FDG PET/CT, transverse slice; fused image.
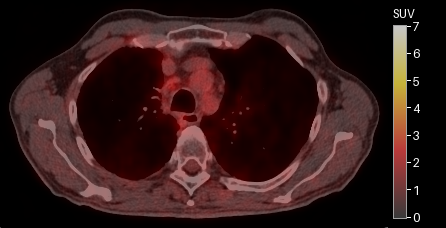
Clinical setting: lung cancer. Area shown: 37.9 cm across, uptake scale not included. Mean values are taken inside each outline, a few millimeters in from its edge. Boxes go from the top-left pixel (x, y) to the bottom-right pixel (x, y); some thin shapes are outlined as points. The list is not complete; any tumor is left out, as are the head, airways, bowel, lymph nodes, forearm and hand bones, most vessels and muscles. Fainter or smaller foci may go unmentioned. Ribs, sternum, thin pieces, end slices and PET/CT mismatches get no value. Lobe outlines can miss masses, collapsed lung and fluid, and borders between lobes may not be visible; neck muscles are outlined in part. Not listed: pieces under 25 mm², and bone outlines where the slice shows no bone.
Chest.
[{"structure": "right lower lobe", "location": "(117, 133) to (174, 179)", "uptake": "SUVmean about 0.6"}, {"structure": "left upper lobe", "location": "(201, 59) to (311, 180)", "uptake": "SUVmean about 0.6"}, {"structure": "right upper lobe", "location": "(77, 49) to (177, 173)", "uptake": "SUVmean about 0.5"}, {"structure": "left deep back muscles", "location": "(195, 183) to (228, 203)", "uptake": "SUVmean about 1.1"}, {"structure": "right deep back muscles", "location": "(154, 181) to (185, 202)", "uptake": "SUVmean about 1.0"}, {"structure": "left scapula", "location": "outline (338, 132) (349, 132) (352, 135) (336, 144) (334, 153) (322, 169) (299, 184) (293, 190) (290, 200) (276, 201) (276, 197) (285, 195) (322, 165) (332, 152)"}, {"structure": "right scapula", "location": "outline (39, 120) (53, 122) (57, 146) (88, 180) (110, 190) (109, 199) (81, 193) (87, 186) (86, 181) (57, 150) (52, 132) (42, 127)"}, {"structure": "sternum", "location": "(167, 25) to (227, 49)"}, {"structure": "vertebra", "location": "(169, 132) to (208, 194)", "uptake": "SUVmean about 0.9"}, {"structure": "right ribs", "location": "(131, 38) to (142, 48) and (78, 63) to (94, 82) and (69, 101) to (76, 123) and (77, 137) to (93, 165) and (170, 152) to (176, 160)"}, {"structure": "left ribs", "location": "(286, 47) to (302, 65) and (317, 81) to (327, 103) and (309, 116) to (319, 141) and outline (297, 163) (287, 179) (264, 191) (237, 189) (226, 184) (227, 179) (262, 183) (277, 177)"}]